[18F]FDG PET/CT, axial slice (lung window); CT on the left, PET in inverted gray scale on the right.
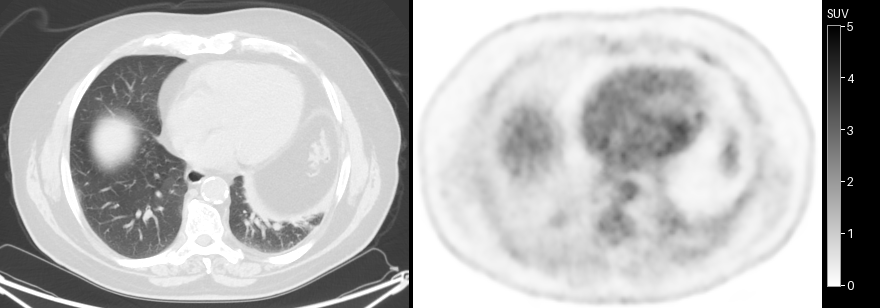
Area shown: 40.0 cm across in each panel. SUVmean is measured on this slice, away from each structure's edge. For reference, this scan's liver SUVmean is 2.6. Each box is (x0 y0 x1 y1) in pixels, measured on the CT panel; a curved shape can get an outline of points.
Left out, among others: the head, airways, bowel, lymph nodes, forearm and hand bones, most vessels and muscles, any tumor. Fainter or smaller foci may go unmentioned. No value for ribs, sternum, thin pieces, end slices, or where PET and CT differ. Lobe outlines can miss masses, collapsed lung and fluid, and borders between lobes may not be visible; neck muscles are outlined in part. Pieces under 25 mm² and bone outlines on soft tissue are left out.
Level of the lung bases and upper abdomen.
[{"structure": "liver", "location": "(97 122 129 158)"}, {"structure": "lower lobe of the left lung", "location": "(230 176 322 253)", "uptake": "mean SUV 1.2, below the liver"}, {"structure": "lower lobe of the right lung", "location": "(69 128 187 258)", "uptake": "mean SUV 0.7, well below the liver"}, {"structure": "middle lobe of the right lung", "location": "(71 54 184 135)", "uptake": "mean SUV 0.5, well below the liver"}, {"structure": "heart muscle", "location": "outline 282,71 293,75 303,87 305,104 300,123 292,137 275,153 261,161 243,161 239,154 261,147 284,126 295,100 293,86 283,79 273,81 220,125 216,123 216,115 253,81", "uptake": "mean SUV 1.5, below the liver"}, {"structure": "left atrium", "location": "(185 130 238 167)", "uptake": "mean SUV 2.3, similar to the liver"}, {"structure": "right atrium", "location": "(166 92 213 146)", "uptake": "mean SUV 2.2, below the liver"}, {"structure": "left ventricle", "location": "(220 80 294 153)", "uptake": "mean SUV 2.0, below the liver"}, {"structure": "right ventricle", "location": "(191 62 281 116)", "uptake": "mean SUV 2.0, below the liver"}, {"structure": "aorta", "location": "(200 177 227 201)", "uptake": "mean SUV 2.3, similar to the liver"}, {"structure": "left paraspinal muscles", "location": "(212 257 253 276)", "uptake": "mean SUV 0.8"}, {"structure": "right paraspinal muscles", "location": "(159 257 201 276)", "uptake": "mean SUV 0.8"}, {"structure": "sternum", "location": "(188 37 220 53)"}, {"structure": "vertebrae (parts of two levels)", "location": "(172 200 237 264) and (203 258 209 267)", "uptake": "mean SUV 1.8"}, {"structure": "right ribs", "location": "outline 96,68 72,117 69,119 71,104 77,90 87,76 and outline 63,162 68,170 81,225 65,194 62,178 and (116 251 174 266)"}, {"structure": "left ribs", "location": "(281 45 304 62) and (325 80 341 121) and (337 159 349 201) and (267 245 310 263)"}]